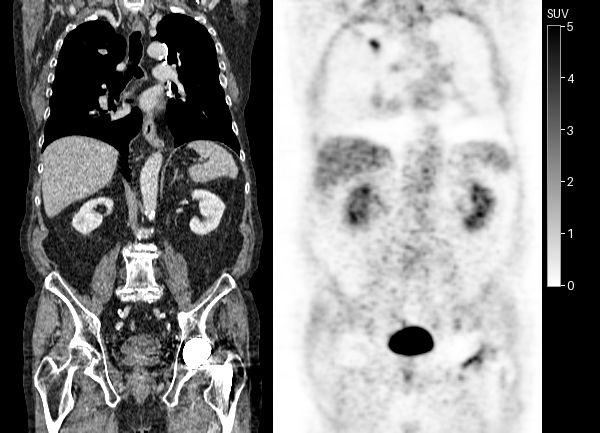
[18F]FDG PET/CT, coronal view; left: CT; right: PET, darker meaning more uptake.
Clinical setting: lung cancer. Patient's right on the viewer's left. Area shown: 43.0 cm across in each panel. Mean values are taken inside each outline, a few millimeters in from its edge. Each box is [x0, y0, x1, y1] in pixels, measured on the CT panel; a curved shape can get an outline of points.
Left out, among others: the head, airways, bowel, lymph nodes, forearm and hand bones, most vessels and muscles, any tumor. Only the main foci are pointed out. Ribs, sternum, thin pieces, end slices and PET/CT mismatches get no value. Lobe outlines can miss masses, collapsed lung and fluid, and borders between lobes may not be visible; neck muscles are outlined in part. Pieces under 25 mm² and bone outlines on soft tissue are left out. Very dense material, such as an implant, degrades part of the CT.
The plane lies in the middle of the trunk.
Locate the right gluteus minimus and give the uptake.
At [47, 300, 74, 357]; SUVmean about 0.9.
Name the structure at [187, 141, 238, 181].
Spleen, SUVmean about 1.3, below the liver.
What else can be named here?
Left iliopsoas: outline 168,247 174,253 177,253 183,261 187,284 189,285 189,301 192,304 215,281 215,286 208,297 191,310 183,310 181,308 165,282 165,255; SUVmean about 1.0
Liver: [41, 137, 117, 216]; SUVmean about 1.9 outside the focus
Left ribs: [171, 7, 180, 12] and [195, 17, 205, 23] and [209, 28, 214, 35] and [215, 43, 220, 51] and [219, 62, 224, 70] and [219, 75, 225, 87] and [225, 96, 230, 106] and [232, 122, 236, 134] and [239, 150, 244, 160] and [245, 182, 248, 192]
Left kidney: [190, 189, 224, 233]; SUVmean about 2.8, above the liver
Left femur: [204, 354, 241, 432]; SUVmean about 0.4
Right femur: [34, 347, 90, 432]; SUVmean about 0.6
Vertebrae (parts of five levels): [124, 0, 142, 6] and [132, 7, 137, 10] and [138, 232, 140, 237] and [135, 244, 150, 248] and [126, 253, 152, 273] and [126, 272, 158, 291]; SUVmean about 0.9
Right iliopsoas: [72, 249, 116, 312]; SUVmean about 1.0
Right ribs: [84, 15, 96, 20] and [66, 24, 74, 31] and [56, 39, 62, 50] and [50, 58, 55, 66] and [48, 73, 53, 81] and [46, 88, 51, 96] and [44, 107, 49, 119] and [38, 135, 43, 145] and [38, 165, 41, 171] and [35, 197, 39, 203]
Left gluteus medius: [220, 291, 245, 346]; SUVmean about 0.9
Left gluteus minimus: [206, 306, 220, 342]; SUVmean about 0.7
Right kidney: [71, 197, 112, 233]; SUVmean about 2.7, above the liver
Left upper lobe: [153, 13, 219, 89] and [171, 84, 175, 91]; SUVmean about 0.3, well below the liver
Pulmonary artery: [154, 64, 175, 80]; SUVmean about 1.4, below the liver
Left hip bone: outline 223,272 232,277 234,288 221,295 206,311 204,331 210,341 210,351 196,367 194,374 180,386 177,402 173,406 167,406 162,400 162,396 173,380 174,362 176,361 176,352 182,335 182,330 178,323 178,315 182,311 187,313 204,302 211,295; SUVmean about 0.7
Urinary bladder: [121, 337, 137, 353]; peak over SUV 5, where the scale ends
Right ilium, acetabulum and ischium: outline 51,272 57,272 74,297 98,319 98,338 100,339 108,380 119,397 114,406 107,404 101,384 84,372 89,359 87,352 70,346 71,339 75,333 73,313 70,306 59,295 46,288 45,277; SUVmean about 0.8
Left adrenal gland: [171, 169, 181, 183]
Sacrum: [123, 294, 157, 303]; SUVmean about 0.8
Left lower lobe: [166, 82, 238, 153]; SUVmean about 0.2, well below the liver
Aorta: [140, 152, 161, 220] and [146, 43, 165, 57]; SUVmean about 1.7, similar to the liver
Right gluteus medius: [32, 296, 57, 361]; SUVmean about 1.1
Left atrium: [138, 92, 158, 113]; SUVmean about 1.8, similar to the liver
Right upper lobe: [56, 21, 125, 76]; SUVmean about 0.4, well below the liver
Right lower lobe: [42, 71, 141, 179]; SUVmean about 0.2, well below the liver
On PET there is increased uptake at [115, 326, 159, 355], in or next to the urinary bladder (peak over SUV 5, where the scale ends). On PET there is increased uptake at [194, 221, 198, 224], [201, 187, 204, 190] and [203, 212, 209, 216], in or next to the left kidney (brightest of these: peak over SUV 5, where the scale ends). On PET there is increased uptake at [77, 212, 83, 220], in or next to the right kidney (peak SUV 4.8 in this picture).
Focal uptake in the right lung field, in or next to the right upper lobe, at [96, 39, 105, 50]: peak SUV 4.7 in this picture. There is a focus of increased uptake over the liver (peak SUV 4.6 in this picture), at [89, 189, 94, 194]. A focus of increased uptake lies in the lower neck, left of the midline, at [144, 6, 149, 12]; peak SUV 3.9 in this picture. There is a focus of increased uptake in the lower neck, left of the midline, next to the left upper lobe (peak SUV 3.1 in this picture), at [184, 11, 189, 14]. There is a focus of increased uptake in the lower neck or upper chest, near the midline (peak SUV 2.9 in this picture), at [135, 22, 139, 25].